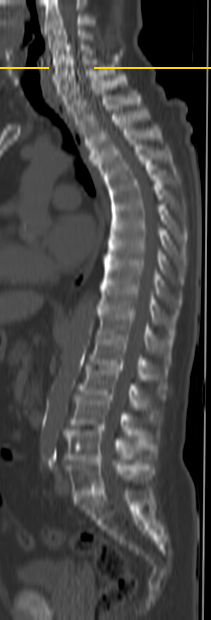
Sagittal CT along the spine; the yellow line, broken over the vertebra, marks the level of the next picture.
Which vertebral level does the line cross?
Level: C5.
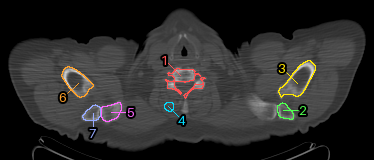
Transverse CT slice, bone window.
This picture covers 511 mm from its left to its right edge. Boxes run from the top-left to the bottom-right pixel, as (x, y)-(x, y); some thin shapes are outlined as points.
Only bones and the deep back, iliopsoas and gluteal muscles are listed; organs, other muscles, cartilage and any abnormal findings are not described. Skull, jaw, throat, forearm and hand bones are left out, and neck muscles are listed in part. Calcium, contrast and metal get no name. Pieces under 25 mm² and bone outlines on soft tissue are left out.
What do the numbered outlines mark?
1: C5 vertebra
2: left scapula
3: left humerus
4: right deep back muscles (part)
5: right clavicle
6: right humerus
7: right scapula
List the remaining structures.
Part of C6: (183, 101)-(186, 111) and (196, 80)-(202, 83)
Left clavicle: (249, 97)-(277, 118)
Left deep back muscles (part): (192, 98)-(205, 113)